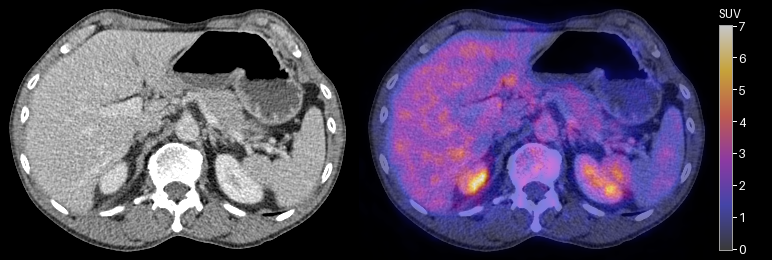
[18F]FDG PET/CT, axial view; CT on the left, PET fused with CT on the right.
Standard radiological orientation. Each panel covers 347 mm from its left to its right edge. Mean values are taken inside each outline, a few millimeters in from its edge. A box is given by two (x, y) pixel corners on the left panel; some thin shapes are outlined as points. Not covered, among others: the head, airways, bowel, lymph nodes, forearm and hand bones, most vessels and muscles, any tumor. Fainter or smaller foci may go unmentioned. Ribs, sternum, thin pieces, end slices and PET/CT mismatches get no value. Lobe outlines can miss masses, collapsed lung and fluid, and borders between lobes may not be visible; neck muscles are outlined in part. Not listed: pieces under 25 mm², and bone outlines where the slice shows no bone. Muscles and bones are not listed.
The slice passes through the abdomen.
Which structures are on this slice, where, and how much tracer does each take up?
Outlined structures:
Left adrenal: (205, 126)-(225, 145)
Right adrenal: (131, 132)-(145, 143)
Left kidney: (216, 154)-(262, 203); mean SUV 3.5, above the liver
Right kidney: (99, 161)-(127, 193); mean SUV 4.8, above the liver
Liver: (26, 30)-(199, 211); mean SUV 2.6
Pancreas: (188, 89)-(256, 133); mean SUV 2.2, below the liver
Spleen: (243, 107)-(324, 207); mean SUV 1.7 outside the focus, below the liver
Aorta: (176, 118)-(198, 140); mean SUV 2.3, similar to the liver
IVC: (137, 120)-(161, 133)
Portal or splenic vein: (99, 97)-(141, 116) and (199, 101)-(219, 128) and (254, 143)-(287, 157) and (230, 131)-(244, 143); mean SUV 2.3, similar to the liver
Increased uptake in or close to the left kidney lies at (226, 166)-(234, 175) and (234, 177)-(259, 195); brightest of these: SUV up to 5.7 here. On PET there is increased uptake at (108, 170)-(128, 193), in or next to the right kidney (SUV up to 6.9 here).
A focus of increased uptake lies over the spleen, at (254, 168)-(262, 179); SUV up to 4.7 here.